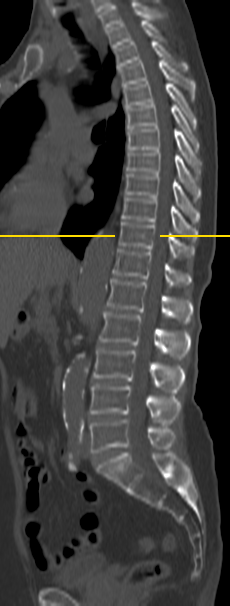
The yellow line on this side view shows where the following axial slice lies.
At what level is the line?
Level: T11.
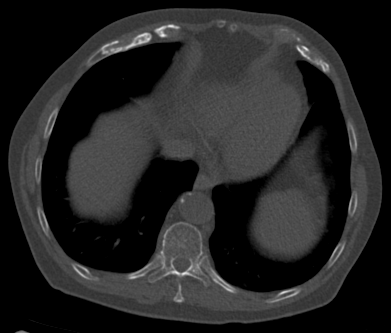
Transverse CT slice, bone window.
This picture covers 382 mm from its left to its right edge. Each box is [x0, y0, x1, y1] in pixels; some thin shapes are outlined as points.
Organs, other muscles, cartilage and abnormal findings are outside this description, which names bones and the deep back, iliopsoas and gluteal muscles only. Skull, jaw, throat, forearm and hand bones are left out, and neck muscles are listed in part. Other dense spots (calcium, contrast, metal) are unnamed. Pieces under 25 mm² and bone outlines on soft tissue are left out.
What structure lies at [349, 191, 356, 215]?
Left rib 8.
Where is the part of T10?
At [174, 285, 183, 301].
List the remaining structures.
Left rib 9: [329, 240, 345, 265]
T11: [147, 222, 210, 285]
Right rib 9: [37, 206, 48, 235]
Right rib 6: [87, 42, 117, 64]
Left rib 11: [202, 257, 237, 293]
Left rib 10: [266, 286, 300, 302]
Left paraspinal muscles: [184, 282, 240, 309]
Right rib 8: [35, 156, 40, 181]
Left rib 7: [348, 120, 356, 150]
Right rib 11: [126, 255, 160, 278]
Right paraspinal muscles: [120, 279, 174, 299]
Right rib 10: [70, 262, 97, 279]
Right rib 7: [44, 106, 57, 136]